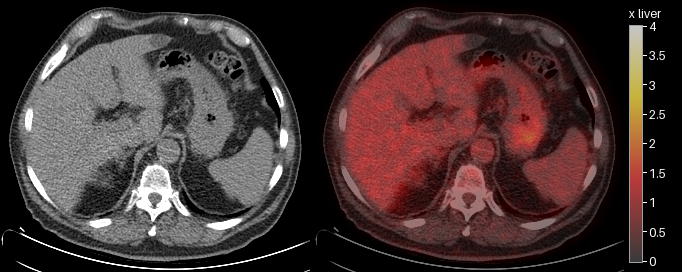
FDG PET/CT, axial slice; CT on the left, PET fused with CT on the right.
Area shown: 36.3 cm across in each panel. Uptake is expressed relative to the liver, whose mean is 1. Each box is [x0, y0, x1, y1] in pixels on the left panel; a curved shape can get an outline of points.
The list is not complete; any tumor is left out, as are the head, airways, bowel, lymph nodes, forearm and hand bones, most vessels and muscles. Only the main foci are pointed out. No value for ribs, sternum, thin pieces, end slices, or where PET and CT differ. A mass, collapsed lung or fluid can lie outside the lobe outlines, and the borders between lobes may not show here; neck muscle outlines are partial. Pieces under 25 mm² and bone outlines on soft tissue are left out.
Level of the lung bases and upper abdomen.
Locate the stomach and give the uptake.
At [154, 49, 232, 155]; mean uptake 1.0 times the liver's.
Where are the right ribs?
At [41, 64, 53, 79] and [26, 110, 31, 130] and [28, 168, 51, 203] and [125, 191, 137, 209] and [91, 219, 110, 226].
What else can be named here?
Left deep back muscles: [158, 214, 206, 243]; mean uptake 0.4 times the liver's
Left lower lobe: [184, 195, 201, 212] and [277, 111, 279, 121]
Left ribs: [273, 88, 283, 107] and [280, 131, 286, 148] and [269, 166, 281, 188] and [172, 193, 189, 215] and [207, 219, 239, 229]
Right deep back muscles: [99, 213, 148, 241]; mean uptake 0.4 times the liver's
Aorta: [156, 138, 180, 162]; mean uptake 0.9 times the liver's
Right adrenal gland: [115, 150, 132, 167]
Inferior vena cava: [125, 132, 144, 146]
Left upper lobe: [261, 79, 278, 110]
Spleen: [207, 128, 272, 203]; mean uptake 0.8 times the liver's
Portal and splenic vein: [111, 113, 131, 126]
Vertebrae (parts of three levels): [138, 165, 171, 206] and [137, 204, 168, 220] and [149, 227, 154, 234]; mean uptake 0.8 times the liver's
Liver: [29, 35, 169, 209]; mean uptake on this slice 1.1 times the whole liver's mean